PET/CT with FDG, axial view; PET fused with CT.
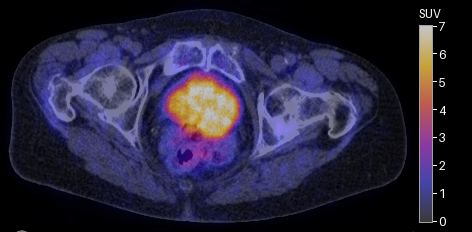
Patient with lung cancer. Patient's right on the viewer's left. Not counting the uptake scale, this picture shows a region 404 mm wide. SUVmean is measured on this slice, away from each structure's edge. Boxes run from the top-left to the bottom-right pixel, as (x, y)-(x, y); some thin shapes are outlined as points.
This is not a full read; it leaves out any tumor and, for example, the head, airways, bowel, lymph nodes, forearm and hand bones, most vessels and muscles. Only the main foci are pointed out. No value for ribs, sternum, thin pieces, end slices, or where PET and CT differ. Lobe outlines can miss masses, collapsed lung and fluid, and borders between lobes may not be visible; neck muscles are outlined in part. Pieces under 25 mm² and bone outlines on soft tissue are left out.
The slice passes through the pelvis.
Urinary bladder, (165, 71)-(242, 127), peak above SUV 7, the top of the scale. Left femoral artery at (285, 53)-(295, 64). Right femoral artery at (121, 38)-(130, 48). Left femoral vein: (272, 55)-(284, 71). The right femoral vein is at (130, 42)-(141, 54). The left gluteus maximus is at (212, 149)-(337, 203), SUVmean 0.7. Right gluteus maximus, outline (65, 125) (94, 133) (137, 161) (163, 184) (169, 197) (166, 200) (145, 197) (91, 171) (68, 146) (61, 131), SUVmean 0.7. The left iliopsoas is at (295, 64)-(321, 86), SUVmean 1.1. Right iliopsoas (93, 42)-(120, 58): SUVmean 1.0. Left hip bone around the acetabulum, (252, 92)-(298, 157), SUVmean 1.1. Left pubic bone (207, 44)-(244, 81): SUVmean 1.3. Right hip bone around the acetabulum outline (152, 64) (155, 64) (147, 78) (146, 98) (138, 116) (138, 143) (133, 146) (117, 128) (102, 120) (99, 113) (137, 95) (139, 79) (136, 70): SUVmean 0.6. Right pubic bone (162, 41)-(206, 74): SUVmean 1.3. The left femur is at (269, 84)-(356, 137), SUVmean 0.6. The right femur is at (48, 64)-(136, 120), SUVmean 0.6.